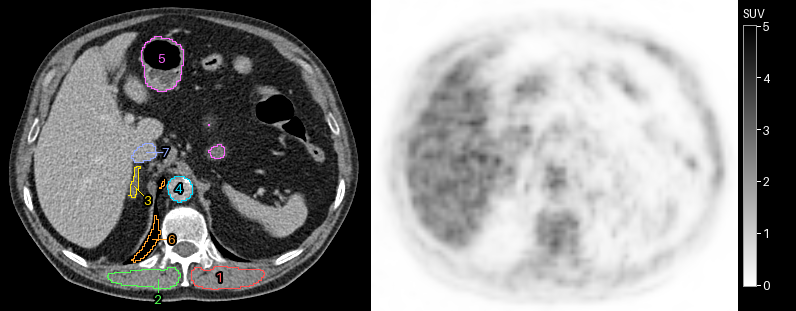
[18F]FDG PET/CT, transverse slice; left: CT; right: PET, darker meaning more uptake.
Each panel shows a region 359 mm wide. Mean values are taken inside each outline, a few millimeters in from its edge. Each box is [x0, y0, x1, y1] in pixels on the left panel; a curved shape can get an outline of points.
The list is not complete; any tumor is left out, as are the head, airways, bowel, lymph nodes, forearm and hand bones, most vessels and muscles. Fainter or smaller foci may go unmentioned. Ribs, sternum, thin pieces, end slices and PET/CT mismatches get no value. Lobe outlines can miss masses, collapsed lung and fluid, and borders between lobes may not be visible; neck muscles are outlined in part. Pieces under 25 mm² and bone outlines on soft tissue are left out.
Level of the lung bases and upper abdomen.
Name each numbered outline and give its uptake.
1: left deep back muscles, SUVmean 0.9
2: right deep back muscles, SUVmean 0.9
3: right adrenal gland
4: aorta, SUVmean 1.7
5: stomach, SUVmean 0.6
6: right lower lobe
7: inferior vena cava, SUVmean 1.5
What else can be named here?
Liver: [34, 32, 163, 248] and [124, 76, 146, 101]; SUVmean 2.2
Left lower lobe: [216, 243, 235, 258]
Spleen: [224, 184, 307, 235]
Portal and splenic vein: [124, 113, 133, 123]
Vertebra: [162, 207, 210, 285]; SUVmean 2.1
Right ribs: [28, 118, 38, 140] and [24, 187, 32, 208] and [62, 250, 86, 265] and [139, 256, 157, 266]
Left ribs: [328, 113, 338, 132] and [334, 179, 344, 206] and [206, 241, 224, 260] and [276, 249, 301, 263]